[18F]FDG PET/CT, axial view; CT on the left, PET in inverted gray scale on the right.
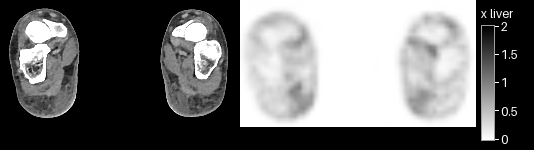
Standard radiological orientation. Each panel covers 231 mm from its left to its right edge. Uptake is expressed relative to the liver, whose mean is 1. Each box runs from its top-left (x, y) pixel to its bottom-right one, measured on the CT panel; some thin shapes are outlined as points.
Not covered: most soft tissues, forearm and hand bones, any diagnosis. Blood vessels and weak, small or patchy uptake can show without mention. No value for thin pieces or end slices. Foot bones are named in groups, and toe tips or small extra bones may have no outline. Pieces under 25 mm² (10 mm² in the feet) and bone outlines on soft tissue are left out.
The slice passes through the ankles or feet.
| Structure | Location | Uptake |
|---|---|---|
| left tarsal bones | (172, 20) to (221, 79) | mean uptake 0.2 times the liver's away from the focus |
| right tarsal bones | (19, 18) to (65, 82) | mean uptake 0.2 times the liver's |
There is a focus of increased uptake at the edge of the left tarsal bones (peak uptake 1.0 times the liver's mean), at (186, 45) to (195, 56). A blood vessel, other physiologic uptake, inflammation or a lesion can look like this.